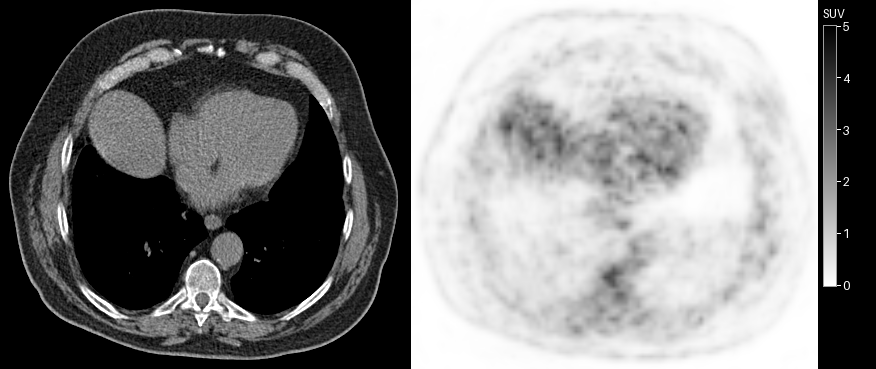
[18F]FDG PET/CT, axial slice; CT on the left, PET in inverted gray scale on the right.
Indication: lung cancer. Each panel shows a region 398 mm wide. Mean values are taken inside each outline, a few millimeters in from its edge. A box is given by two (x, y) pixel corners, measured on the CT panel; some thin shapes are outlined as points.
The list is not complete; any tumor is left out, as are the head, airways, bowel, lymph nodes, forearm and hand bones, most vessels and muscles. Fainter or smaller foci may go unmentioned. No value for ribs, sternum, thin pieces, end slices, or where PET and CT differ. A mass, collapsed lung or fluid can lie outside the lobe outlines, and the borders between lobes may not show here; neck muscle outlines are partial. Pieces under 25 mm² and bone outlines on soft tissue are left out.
Level of the lung bases and upper abdomen.
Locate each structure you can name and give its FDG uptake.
Liver (88, 90)-(164, 177): SUVmean 2.1. The left lower lobe is at (227, 193)-(343, 312), SUVmean 0.5. Right lower lobe (73, 145)-(206, 309): SUVmean 0.5. The left upper lobe is at (270, 96)-(341, 201), SUVmean 0.2. The myocardium is at outline (272, 101) (287, 102) (297, 111) (300, 122) (297, 141) (280, 174) (271, 183) (258, 189) (245, 189) (242, 185) (263, 175) (284, 147) (292, 130) (290, 113) (279, 107) (256, 118) (244, 137) (227, 151) (221, 164) (216, 151) (248, 111), SUVmean 1.5. Left atrium, (196, 168)-(241, 206), SUVmean 1.4. The right atrium is at (167, 119)-(212, 190), SUVmean 2.0. Left ventricle (222, 108)-(291, 184): SUVmean 2.0. Right ventricle (188, 88)-(272, 154): SUVmean 1.6. The aorta is at (210, 231)-(243, 266), SUVmean 1.5. Left deep back muscles, (205, 316)-(261, 337), SUVmean 1.0. The right deep back muscles are at (142, 315)-(195, 334), SUVmean 1.4. Vertebrae (parts of two levels), (182, 261)-(229, 320) and (195, 313)-(207, 324), SUVmean 2.5. Right ribs: (62, 136)-(72, 170) and (59, 207)-(67, 240) and outline (82, 287) (127, 318) (111, 317) (102, 311) (85, 295) and outline (183, 289) (185, 290) (185, 297) (173, 310) (158, 315) (152, 314). The left ribs are at (321, 99)-(332, 118) and (344, 158)-(351, 183) and (344, 211)-(352, 240) and outline (329, 279) (331, 281) (326, 291) (314, 303) (287, 320) (281, 318) (295, 310) (299, 304) (309, 298) and outline (220, 294) (228, 302) (240, 307) (254, 318) (247, 320) (232, 316) (219, 301).